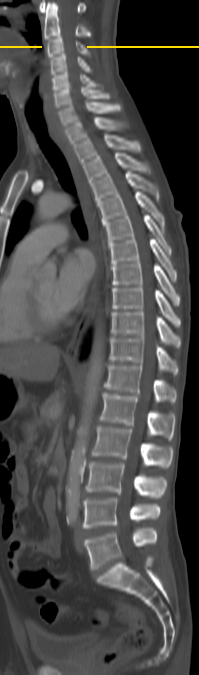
The yellow line on this side view shows where the following axial slice lies.
Level: C3.
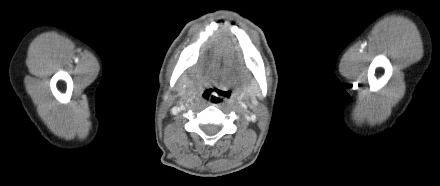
Transverse CT slice, soft-tissue window.
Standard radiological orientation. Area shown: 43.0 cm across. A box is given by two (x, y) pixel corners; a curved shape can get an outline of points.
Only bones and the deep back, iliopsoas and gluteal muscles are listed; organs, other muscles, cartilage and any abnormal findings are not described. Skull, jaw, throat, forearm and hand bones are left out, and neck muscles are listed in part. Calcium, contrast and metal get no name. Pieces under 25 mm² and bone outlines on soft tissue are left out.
The C3 vertebra is at (184, 106)-(237, 145). Left humerus at (368, 55)-(391, 91). The right humerus is at (50, 71)-(72, 103).